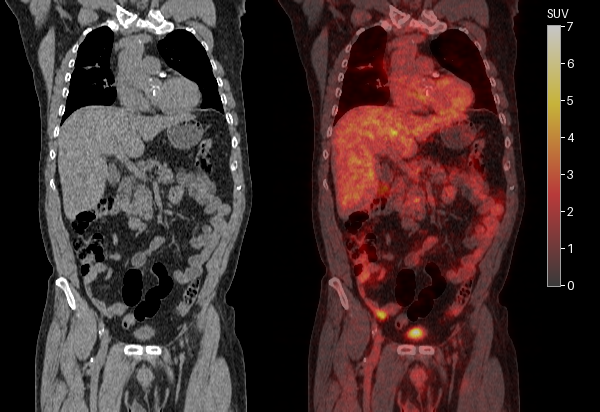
FDG PET/CT, coronal slice; CT on the left, PET fused with CT on the right.
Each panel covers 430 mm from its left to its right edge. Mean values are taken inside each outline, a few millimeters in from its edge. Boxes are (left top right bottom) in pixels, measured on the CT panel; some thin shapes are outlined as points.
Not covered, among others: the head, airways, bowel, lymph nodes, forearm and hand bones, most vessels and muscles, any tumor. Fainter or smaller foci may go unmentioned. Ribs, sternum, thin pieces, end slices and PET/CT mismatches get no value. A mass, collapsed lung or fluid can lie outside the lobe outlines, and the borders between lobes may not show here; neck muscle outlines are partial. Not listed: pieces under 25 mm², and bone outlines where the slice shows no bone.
The plane lies in the middle of the trunk.
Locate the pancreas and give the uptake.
At (131 184 151 218) and (157 163 172 183); SUVmean 1.8.
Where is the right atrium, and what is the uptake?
At (117 77 147 108); SUVmean 2.3.
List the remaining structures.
Stomach: (167 118 203 149); SUVmean 1.2
Right pubic bone near the pubic tubercle: (124 345 141 355); SUVmean 1.4
Left ribs: (170 22 172 31) and (187 28 194 33) and (201 41 206 50) and (210 60 214 68) and (217 79 220 85) and (221 94 225 104) and (226 112 231 123) and (232 137 235 147) and (231 161 236 169)
Sternum: (136 19 159 33)
Right ribs: (101 21 116 29) and (84 28 89 35) and (73 45 76 51) and (69 60 73 66) and (65 73 69 81) and (63 88 67 96) and (59 105 64 115) and (54 127 58 136) and (50 150 53 158) and (51 180 53 188)
Portal and splenic vein: outline 111,144 118,144 128,157 128,160 138,169 144,170 147,179 138,177 134,175 133,171 129,171 127,165 117,158 116,154 101,153 102,146 110,146; SUVmean 2.0
Right middle lobe: (68 73 116 96); SUVmean 0.7
Left pubic bone near the pubic tubercle: (146 346 159 355); SUVmean 1.5
Left upper lobe: (158 30 222 109); SUVmean 0.6
Right upper lobe: (72 26 112 74); SUVmean 0.7
Left iliopsoas: (201 309 214 329)
Myocardium: outline 171,75 187,77 190,81 195,82 199,90 198,104 185,113 162,113 154,106 155,101 157,105 164,109 175,110 183,109 192,102 192,88 185,81 162,83 163,79; SUVmean 2.6
Right external iliac or femoral artery: (99 322 103 334)
Inferior vena cava: (125 107 134 113)
Right external iliac or femoral vein: (99 330 108 357)
Right ilium: (56 277 74 308); SUVmean 1.1
Aorta: (119 41 150 89); SUVmean 1.9
Right lower lobe: (62 94 114 121); SUVmean 0.7
Pulmonary artery: (142 56 159 72); SUVmean 1.9
Right iliopsoas: (73 296 97 359); SUVmean 0.8
Left clavicle: (149 11 163 23); SUVmean 1.3
Liver: (57 107 180 220); SUVmean 2.7
Gallbladder: (109 176 111 181)
Urinary bladder: (134 326 153 340); peak above SUV 7, the top of the scale
Left ventricle: (152 82 192 109); SUVmean 2.5
Right clavicle: (117 6 136 27); SUVmean 1.3
Right gluteus minimus: (60 294 67 317)
There is increased uptake outside the named organs at (104 311 111 317) (peak SUV 5.0 in this picture).